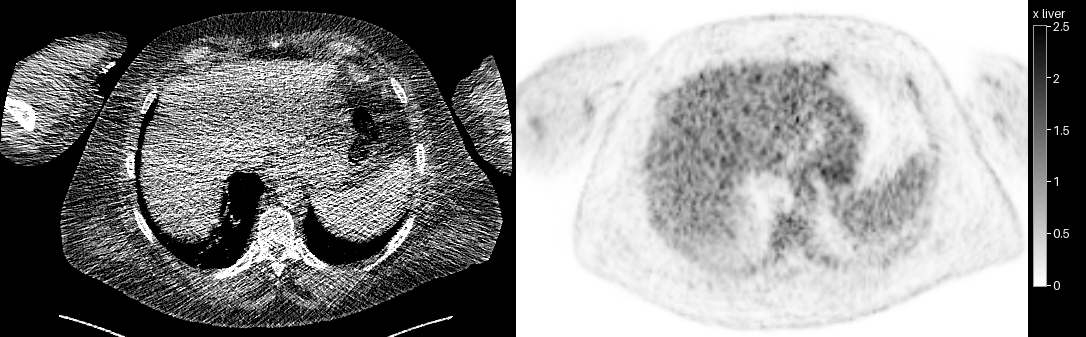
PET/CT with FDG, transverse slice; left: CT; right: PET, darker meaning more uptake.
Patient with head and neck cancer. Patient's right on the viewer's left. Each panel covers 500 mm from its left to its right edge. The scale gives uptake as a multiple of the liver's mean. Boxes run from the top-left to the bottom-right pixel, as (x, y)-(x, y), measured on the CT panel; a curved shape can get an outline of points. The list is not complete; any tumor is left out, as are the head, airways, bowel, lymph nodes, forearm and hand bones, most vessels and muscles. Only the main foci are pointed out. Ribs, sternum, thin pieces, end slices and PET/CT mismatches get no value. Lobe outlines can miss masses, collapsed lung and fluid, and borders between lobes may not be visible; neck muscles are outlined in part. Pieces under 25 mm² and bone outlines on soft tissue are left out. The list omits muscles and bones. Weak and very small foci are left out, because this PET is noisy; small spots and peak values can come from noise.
Level of the lung bases and upper abdomen.
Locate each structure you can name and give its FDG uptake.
Liver (143, 61)-(337, 233): here 1.1 times the whole liver's mean. Left lower lobe outline (308, 203) (324, 229) (344, 239) (367, 239) (386, 230) (404, 215) (378, 252) (361, 261) (336, 265) (315, 258) (305, 247) (302, 223): mean uptake 0.3 times the liver's. Right lower lobe outline (138, 148) (142, 162) (140, 181) (146, 204) (158, 224) (176, 236) (206, 235) (215, 222) (221, 183) (227, 174) (234, 171) (257, 177) (263, 189) (254, 208) (248, 238) (244, 242) (246, 245) (234, 264) (206, 270) (190, 267) (176, 259) (156, 238) (138, 202) (135, 173): mean uptake 0.4 times the liver's. The right middle lobe is at (138, 104)-(155, 147). The spleen is at (313, 160)-(407, 235), mean uptake 0.9 times the liver's. The stomach is at (296, 101)-(349, 192), mean uptake 1.2 times the liver's; in or next to it: peak uptake 2.1 times the liver's mean. Aorta, (276, 182)-(301, 207), mean uptake 1.0 times the liver's. Inferior vena cava, (235, 154)-(257, 169), mean uptake 0.9 times the liver's.